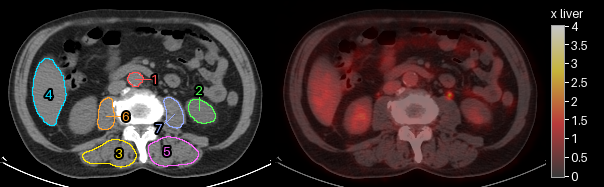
18F-FDG PET/CT, axial slice; left: CT; right: fused PET/CT.
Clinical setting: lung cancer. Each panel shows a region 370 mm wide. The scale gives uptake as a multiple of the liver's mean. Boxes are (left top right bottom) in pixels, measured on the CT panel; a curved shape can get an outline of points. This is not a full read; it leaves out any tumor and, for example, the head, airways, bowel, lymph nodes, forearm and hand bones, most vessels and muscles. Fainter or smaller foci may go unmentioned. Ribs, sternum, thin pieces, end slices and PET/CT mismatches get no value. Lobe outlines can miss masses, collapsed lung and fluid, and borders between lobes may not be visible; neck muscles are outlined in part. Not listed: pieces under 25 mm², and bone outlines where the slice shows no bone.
Abdominal level.
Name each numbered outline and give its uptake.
1: aorta, mean uptake 0.9 times the liver's
2: left kidney
3: right deep back muscles, mean uptake 0.3 times the liver's
4: liver, here 1.0 times the whole liver's mean
5: left deep back muscles, mean uptake 0.3 times the liver's
6: right psoas, mean uptake 0.3 times the liver's
7: left psoas, mean uptake 0.3 times the liver's
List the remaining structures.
Right kidney: (69 96 95 133); mean uptake 1.1 times the liver's
Inferior vena cava: (109 80 125 93); mean uptake 1.0 times the liver's
Vertebrae (parts of two levels): (120 96 162 123) and (123 126 133 138) and (148 127 157 138) and (128 130 153 161)